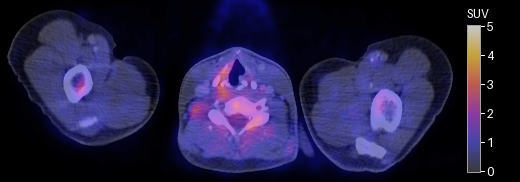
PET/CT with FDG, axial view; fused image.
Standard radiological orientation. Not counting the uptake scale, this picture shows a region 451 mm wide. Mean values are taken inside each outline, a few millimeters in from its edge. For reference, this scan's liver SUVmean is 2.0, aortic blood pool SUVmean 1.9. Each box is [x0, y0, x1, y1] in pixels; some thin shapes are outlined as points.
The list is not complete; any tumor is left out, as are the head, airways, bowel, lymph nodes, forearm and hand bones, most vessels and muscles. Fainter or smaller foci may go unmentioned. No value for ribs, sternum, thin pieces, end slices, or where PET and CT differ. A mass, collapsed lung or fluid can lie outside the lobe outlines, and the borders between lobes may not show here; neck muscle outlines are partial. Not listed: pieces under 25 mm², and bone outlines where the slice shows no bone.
Level of the middle cervical spine.
On this slice:
Left paraspinal muscles (part): [246, 137, 257, 148]
Left humerus: [370, 89, 401, 131]; mean SUV 1.2
Right humerus: [64, 64, 91, 102]; mean SUV 1.3
Left scapula: [356, 138, 385, 157]; mean SUV 0.8
Right scapula: [79, 118, 95, 127]
Cervical vertebrae (parts of two levels): [226, 97, 268, 133] and [209, 111, 222, 116] and [209, 114, 234, 134]; mean SUV 2.3
Focal uptake in the middle of the neck, right of the midline, in front of the spine, at [219, 86, 224, 94]: SUV up to 2.9 here.